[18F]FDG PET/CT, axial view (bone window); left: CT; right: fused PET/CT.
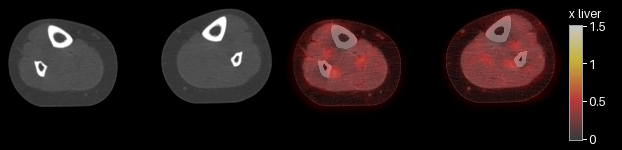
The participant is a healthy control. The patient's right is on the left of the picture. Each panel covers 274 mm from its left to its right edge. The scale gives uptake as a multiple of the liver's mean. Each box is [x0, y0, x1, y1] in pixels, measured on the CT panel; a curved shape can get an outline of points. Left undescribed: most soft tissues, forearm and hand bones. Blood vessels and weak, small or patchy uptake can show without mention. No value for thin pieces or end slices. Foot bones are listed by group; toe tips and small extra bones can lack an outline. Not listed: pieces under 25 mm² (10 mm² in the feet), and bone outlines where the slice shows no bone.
Lower legs.
| Structure | Location | Uptake |
|---|---|---|
| left fibula | [230, 51, 242, 66] | - |
| right fibula | [34, 60, 46, 77] | - |
| left tibia | [202, 16, 227, 42] | about 0.1 x liver |
| right tibia | [47, 24, 72, 49] | about 0.1 x liver |